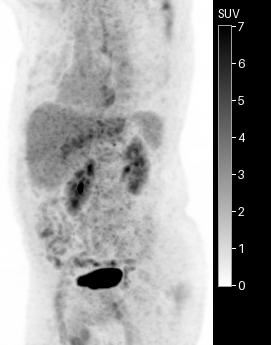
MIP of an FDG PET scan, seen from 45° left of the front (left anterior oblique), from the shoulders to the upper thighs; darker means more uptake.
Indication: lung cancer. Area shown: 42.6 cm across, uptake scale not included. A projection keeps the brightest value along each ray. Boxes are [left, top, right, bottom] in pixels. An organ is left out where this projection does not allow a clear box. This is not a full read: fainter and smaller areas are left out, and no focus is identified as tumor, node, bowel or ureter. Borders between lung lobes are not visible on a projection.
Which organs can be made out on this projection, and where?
Organs that stand out:
Liver: [21, 102, 130, 195]; projected value about SUV 3.1
Spleen: [122, 111, 164, 162]; projected value about SUV 2.4
Left kidney: [116, 146, 152, 197]; peak SUV 6.8 in this picture
Right kidney: [61, 157, 100, 219]; peak over SUV 7, where the scale ends
Urinary bladder: [74, 260, 124, 291]; peak over SUV 7, where the scale ends
Focal uptake over the liver, at [61, 137, 75, 156]: peak SUV 5.1 in this picture. Focal uptake in the left arm or shoulder, at [162, 2, 170, 9]: peak SUV 4.3 in this picture. There is a focus of increased uptake in the right lung field, in or next to the right upper lobe (peak SUV 4.2 in this picture), at [100, 44, 107, 53].
Further increased uptake at [87, 259, 100, 267], [41, 229, 52, 236] and [76, 260, 84, 267] (brightest of these: peak SUV 5.9 in this picture) lies outside the named organs, though on this projection it may overlap them.